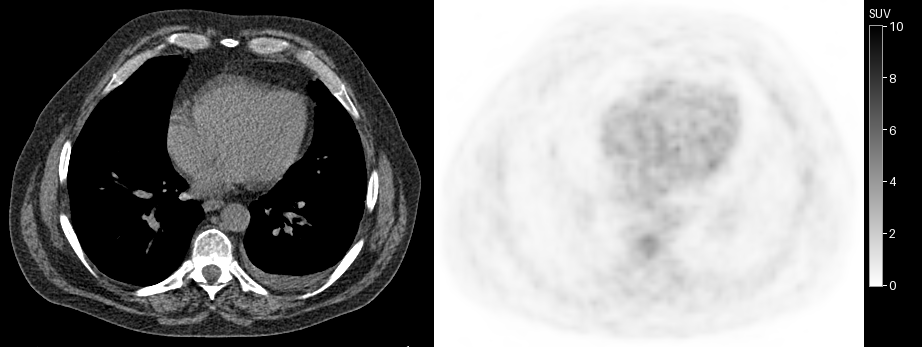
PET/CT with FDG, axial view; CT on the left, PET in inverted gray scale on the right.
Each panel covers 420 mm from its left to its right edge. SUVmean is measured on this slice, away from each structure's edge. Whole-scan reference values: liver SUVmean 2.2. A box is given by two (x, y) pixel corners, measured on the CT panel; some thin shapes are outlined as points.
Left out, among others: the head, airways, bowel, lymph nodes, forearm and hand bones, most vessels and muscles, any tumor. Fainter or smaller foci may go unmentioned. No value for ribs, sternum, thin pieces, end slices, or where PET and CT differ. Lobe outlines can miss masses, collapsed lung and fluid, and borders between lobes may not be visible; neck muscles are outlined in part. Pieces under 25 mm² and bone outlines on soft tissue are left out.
Thoracic level.
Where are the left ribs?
At (335, 86)-(358, 117) and (367, 173)-(377, 211) and outline (361, 241) (360, 249) (354, 259) (337, 279) (321, 291) (301, 297) (315, 292) (326, 284) (345, 256) and outline (233, 262) (236, 262) (240, 269) (264, 292) (244, 289) (231, 272) (230, 267).
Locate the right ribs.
At (104, 75)-(121, 91) and (59, 143)-(69, 183) and outline (62, 216) (67, 219) (77, 238) (84, 262) (95, 275) (85, 266) (78, 253) (74, 251) (62, 226) and outline (187, 261) (191, 262) (192, 268) (176, 287) (152, 294) (139, 294) (142, 289) (170, 278).
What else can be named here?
Right deep back muscles: (155, 287)-(204, 311); SUVmean 1.1
Right middle lobe: (78, 56)-(186, 163); SUVmean 0.5, well below the liver
Left deep back muscles: (218, 289)-(270, 314); SUVmean 1.1
Aorta: (221, 203)-(250, 231); SUVmean 2.0, similar to the liver
Right lower lobe: (68, 139)-(203, 285); SUVmean 0.6, well below the liver
Right ventricle: (196, 76)-(274, 140); SUVmean 2.1, similar to the liver
Left upper lobe: (276, 79)-(366, 200); SUVmean 0.5, well below the liver
Left lower lobe: (244, 189)-(363, 274); SUVmean 0.7, well below the liver
Sternum: (222, 39)-(237, 46)
Myocardium: outline (275, 90) (290, 90) (306, 99) (309, 126) (300, 154) (289, 171) (272, 182) (261, 182) (256, 176) (274, 169) (293, 142) (299, 125) (296, 103) (290, 98) (279, 98) (263, 110) (249, 131) (223, 146) (222, 139) (259, 99); SUVmean 2.1, similar to the liver
Left ventricle: (224, 99)-(298, 175); SUVmean 2.4, similar to the liver
Vertebrae (parts of two levels): (190, 230)-(230, 282) and (201, 284)-(224, 299); SUVmean 2.8
Right atrium: (164, 104)-(218, 174); SUVmean 2.3, similar to the liver
Left atrium: (193, 155)-(255, 195); SUVmean 2.3, similar to the liver